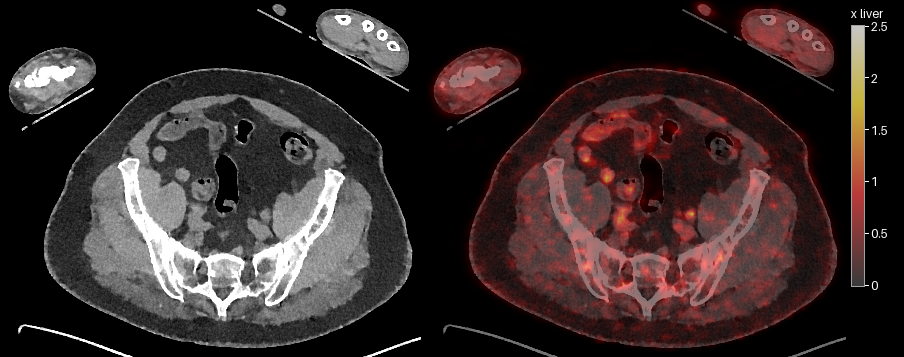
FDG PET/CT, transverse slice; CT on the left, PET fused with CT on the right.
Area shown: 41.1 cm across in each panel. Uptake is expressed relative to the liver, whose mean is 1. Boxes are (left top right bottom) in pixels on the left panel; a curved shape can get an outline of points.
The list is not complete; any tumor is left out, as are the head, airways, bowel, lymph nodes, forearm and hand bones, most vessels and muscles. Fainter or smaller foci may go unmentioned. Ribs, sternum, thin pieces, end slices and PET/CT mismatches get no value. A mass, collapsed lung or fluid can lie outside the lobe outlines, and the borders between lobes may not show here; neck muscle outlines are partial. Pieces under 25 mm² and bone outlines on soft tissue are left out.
Pelvic level.
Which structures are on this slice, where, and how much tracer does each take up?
The left iliac artery is at (261 210 269 219). Right iliac artery: (191 203 203 215). The left iliac vein is at (254 223 270 238). Right iliac vein at (188 213 201 229). The left paraspinal muscles are at (231 300 255 318), about 0.3 x liver. The right paraspinal muscles are at (188 296 215 315), about 0.3 x liver. The left gluteus maximus is at outline 359,253 364,254 364,263 358,273 360,283 355,292 340,304 290,321 271,318 270,313 294,297 338,276, about 0.3 x liver. The right gluteus maximus is at outline 93,227 119,263 172,300 178,312 173,315 153,312 107,283 91,261 88,233, about 0.2 x liver. The left gluteus medius is at outline 356,188 361,188 367,197 366,218 357,241 335,266 307,286 296,287 305,262 338,229, about 0.2 x liver. Right gluteus medius (93 174 150 272): about 0.3 x liver. Left gluteus minimus outline 342,182 352,185 346,213 332,235 316,242 317,236 330,221: about 0.2 x liver. Right gluteus minimus, outline 114,171 121,177 124,201 135,229 122,218 114,202 111,193 111,174, about 0.3 x liver. The left iliopsoas muscle is at (271 170 327 236), about 0.3 x liver. Right iliopsoas muscle, (139 168 184 227), about 0.2 x liver. The left iliac bone is at outline 328,169 343,175 330,221 308,245 287,295 277,303 266,304 283,257 283,244 299,233 314,214 326,186, about 0.4 x liver. Right iliac bone, outline 125,158 138,159 139,197 151,220 167,236 168,263 175,273 181,300 166,294 152,266 145,236 129,214 123,176 117,166, about 0.4 x liver. The sacrum is at (169 242 282 315), about 0.5 x liver.